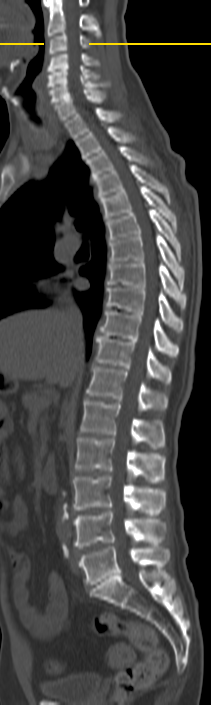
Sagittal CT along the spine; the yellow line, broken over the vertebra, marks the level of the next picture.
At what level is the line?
The line crosses the C3 vertebral body.
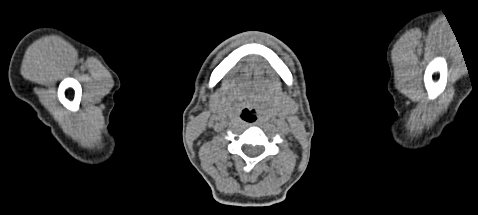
Transverse CT slice, soft-tissue window.
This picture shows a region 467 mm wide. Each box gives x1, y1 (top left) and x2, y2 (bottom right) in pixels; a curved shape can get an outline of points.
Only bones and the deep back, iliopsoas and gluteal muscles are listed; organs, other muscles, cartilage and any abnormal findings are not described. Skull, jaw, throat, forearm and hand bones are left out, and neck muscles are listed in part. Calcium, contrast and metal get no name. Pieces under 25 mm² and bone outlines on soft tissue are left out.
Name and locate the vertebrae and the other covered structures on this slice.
| Structure | Location |
|---|---|
| C3 | x1=225 y1=127 x2=281 y2=170 |
| left humerus | x1=424 y1=57 x2=446 y2=99 |
| right humerus | x1=58 y1=77 x2=81 y2=111 |